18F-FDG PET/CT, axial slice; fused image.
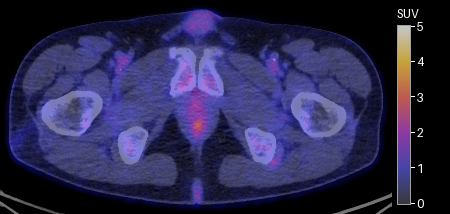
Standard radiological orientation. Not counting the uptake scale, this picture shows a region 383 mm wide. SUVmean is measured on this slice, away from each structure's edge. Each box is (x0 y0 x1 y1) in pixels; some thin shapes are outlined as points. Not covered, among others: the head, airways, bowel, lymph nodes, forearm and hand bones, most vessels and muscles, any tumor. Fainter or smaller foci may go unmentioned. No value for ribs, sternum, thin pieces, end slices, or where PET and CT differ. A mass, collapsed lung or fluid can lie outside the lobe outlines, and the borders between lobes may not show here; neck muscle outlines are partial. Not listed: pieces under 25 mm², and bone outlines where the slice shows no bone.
Pelvis.
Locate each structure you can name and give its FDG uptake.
On this slice:
- Left gluteus maximus: (221 144 345 186); mean SUV 0.5
- Right gluteus maximus: (43 137 174 184); mean SUV 0.5
- Left iliopsoas muscle: (287 71 309 91); mean SUV 0.8
- Right iliopsoas muscle: (85 70 107 90); mean SUV 0.6
- Left body of the pubic bone: (198 49 223 96); mean SUV 1.3
- Left ischium: (245 128 275 163); mean SUV 1.1
- Right pelvic bone: (169 48 195 95); mean SUV 1.4
- Right ischium: (118 127 147 163); mean SUV 1.0
- Left femur: (291 92 346 137); mean SUV 0.7
- Right femur: (41 90 102 136); mean SUV 0.7